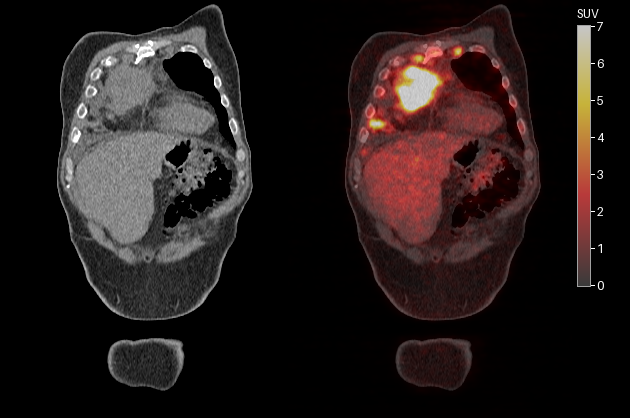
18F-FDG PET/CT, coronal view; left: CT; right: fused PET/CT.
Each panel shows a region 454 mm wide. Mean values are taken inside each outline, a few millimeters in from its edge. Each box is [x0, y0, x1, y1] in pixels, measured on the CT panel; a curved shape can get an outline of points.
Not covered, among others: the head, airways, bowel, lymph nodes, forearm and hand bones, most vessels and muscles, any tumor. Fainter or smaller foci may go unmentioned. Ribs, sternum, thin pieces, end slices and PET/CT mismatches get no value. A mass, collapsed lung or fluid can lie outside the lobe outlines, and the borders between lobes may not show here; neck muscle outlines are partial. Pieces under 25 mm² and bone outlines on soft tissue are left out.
The plane lies in the front part of the trunk.
Anatomy and uptake:
Liver: [75, 133, 182, 243]; SUVmean 1.7
Left upper lobe: outline 179,52 195,54 201,60 203,66 210,71 213,87 220,99 220,106 226,114 227,126 232,141 225,138 219,130 218,114 208,97 196,91 179,87 165,70 163,62 170,60; SUVmean 0.5, well below the liver
Stomach: [162, 139, 196, 168]; SUVmean 0.3, well below the liver
Myocardium: [196, 109, 213, 128]; SUVmean 1.1, below the liver
Right ventricle: [155, 97, 203, 134]; SUVmean 1.2, below the liver
Sternum: [136, 41, 154, 63]
Right ribs: [101, 58, 109, 65] and [91, 69, 100, 80] and [85, 86, 95, 96] and [77, 105, 86, 117] and [71, 127, 79, 141]
Left ribs: [190, 47, 195, 51] and [204, 60, 210, 68] and [214, 77, 220, 87] and [221, 96, 228, 106] and [229, 120, 236, 134]
Increased uptake in the chest, right of the midline covers [105, 54, 161, 113] (peak above SUV 7, the top of the scale). Focal uptake in the chest, right of the midline, next to a right rib, at [80, 112, 99, 130]: peak above SUV 7, the top of the scale. There is a focus of increased uptake in the chest, left of the midline, next to the left upper lobe (peak SUV 6.1 in this picture), at [165, 47, 173, 55]. A focus of increased uptake lies in the chest, right of the midline, next to the sternum, at [138, 60, 144, 65]; peak SUV 2.9 in this picture.